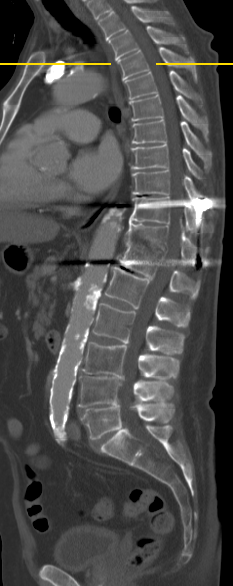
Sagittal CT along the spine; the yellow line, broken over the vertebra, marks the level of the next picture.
The line runs through the body of T4.
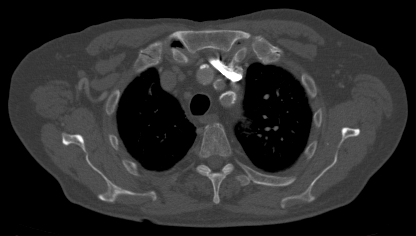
CT, axial slice, bone window.
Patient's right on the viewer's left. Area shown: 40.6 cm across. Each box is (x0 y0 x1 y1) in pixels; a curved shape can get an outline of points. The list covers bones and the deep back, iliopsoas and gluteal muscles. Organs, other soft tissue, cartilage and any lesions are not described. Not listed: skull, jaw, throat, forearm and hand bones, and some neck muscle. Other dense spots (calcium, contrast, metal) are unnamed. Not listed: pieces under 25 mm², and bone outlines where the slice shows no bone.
[{"structure": "T4 vertebra", "location": "(199 123 231 156) and outline 196,168 210,173 231,170 218,185 218,203 213,201 215,193 213,192 212,180 199,173"}, {"structure": "part of T5", "location": "(236 174 249 184) and (198 165 209 170) and (222 164 232 170)"}, {"structure": "left 1st rib", "location": "(255 46 280 62)"}, {"structure": "left 2nd rib", "location": "(301 74 315 96)"}, {"structure": "left 3rd rib", "location": "(313 110 320 126)"}, {"structure": "left 4th rib", "location": "(306 140 315 158)"}, {"structure": "left 5th rib", "location": "outline 237,161 267,176 294,177 294,179 283,186 258,183 249,177"}, {"structure": "right 1st rib", "location": "(135 45 160 70)"}, {"structure": "right 2nd rib", "location": "(105 90 118 113)"}, {"structure": "right 3rd rib", "location": "(110 134 117 149)"}, {"structure": "right 4th rib", "location": "(122 160 137 175)"}, {"structure": "sternum", "location": "(172 30 246 53)"}, {"structure": "left clavicle", "location": "(231 46 246 63)"}, {"structure": "right clavicle", "location": "(171 48 189 62)"}, {"structure": "left scapula", "location": "outline 344,127 357,128 359,133 348,137 339,146 334,164 313,184 313,198 289,199 283,205 283,198 305,191 332,163 335,157 332,149 338,145 341,129"}, {"structure": "right scapula", "location": "outline 63,133 81,135 90,162 112,182 135,193 153,191 155,196 121,194 112,201 101,199 99,195 107,186 105,180 89,165 78,145 62,142"}, {"structure": "left deep back muscles", "location": "(222 178 248 199)"}, {"structure": "right deep back muscles", "location": "(179 178 211 200)"}]